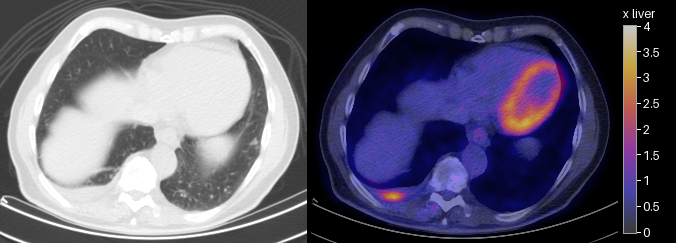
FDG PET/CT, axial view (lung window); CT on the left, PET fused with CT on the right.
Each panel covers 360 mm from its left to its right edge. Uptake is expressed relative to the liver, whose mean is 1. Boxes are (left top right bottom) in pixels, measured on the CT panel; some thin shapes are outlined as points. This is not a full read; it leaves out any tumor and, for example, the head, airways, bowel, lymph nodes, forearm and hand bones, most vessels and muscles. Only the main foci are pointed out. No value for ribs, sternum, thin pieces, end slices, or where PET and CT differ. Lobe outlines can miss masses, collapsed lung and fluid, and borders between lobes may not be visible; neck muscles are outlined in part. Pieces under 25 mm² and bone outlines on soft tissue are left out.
Level of the lung bases and upper abdomen.
The liver is at (47 116 103 175) and (94 86 136 117). Left lower lobe (160 111 266 210): mean uptake 0.4 times the liver's. The right lower lobe is at outline 64,63 73,64 78,70 75,70 76,73 82,73 88,64 96,64 125,76 111,74 102,78 83,93 82,108 61,111 51,124 50,133 41,146 39,158 42,169 38,164 35,130 49,88 and outline 122,123 151,127 155,141 150,149 130,154 105,185 75,186 72,183 101,169 98,168 99,165 110,147 113,134, mean uptake 0.4 times the liver's. Right middle lobe (65 28 165 74): mean uptake 0.2 times the liver's. The left upper lobe is at outline 238,39 261,70 267,103 266,114 255,110 244,111 253,98 258,81 252,66 239,49. Myocardium, outline 224,57 235,57 245,64 250,82 248,95 238,113 226,125 211,132 197,132 185,123 179,109 180,100 208,66, mean uptake 1.8 times the liver's. The right atrium is at (141 72 171 112), mean uptake 0.8 times the liver's. Left ventricle, (192 63 243 121), mean uptake 1.6 times the liver's. Right ventricle, (154 48 224 104), mean uptake 0.8 times the liver's. Aorta, (151 146 176 175), mean uptake 0.8 times the liver's. Inferior vena cava, (129 102 157 123), mean uptake 0.8 times the liver's. Left deep back muscles (138 209 175 225): mean uptake 0.5 times the liver's. Right deep back muscles (92 205 129 220): mean uptake 0.7 times the liver's. Sternum at (161 34 174 41). The vertebrae (parts of two levels) are at (129 158 152 176) and (121 170 154 192) and outline 121,195 134,202 148,197 159,208 158,215 154,214 152,207 148,204 133,210 119,198. The right ribs are at (70 31 82 45) and (47 64 57 83) and (34 95 42 114) and (29 126 34 151) and (39 175 68 205). Left ribs: (247 43 267 74) and (268 91 274 111) and (262 125 270 148) and (243 160 259 187) and (184 209 215 220).
A focus of increased uptake lies in the chest, right of the midline, next to the right lower lobe, at (67 190 95 202); peak uptake 3.5 times the liver's mean.